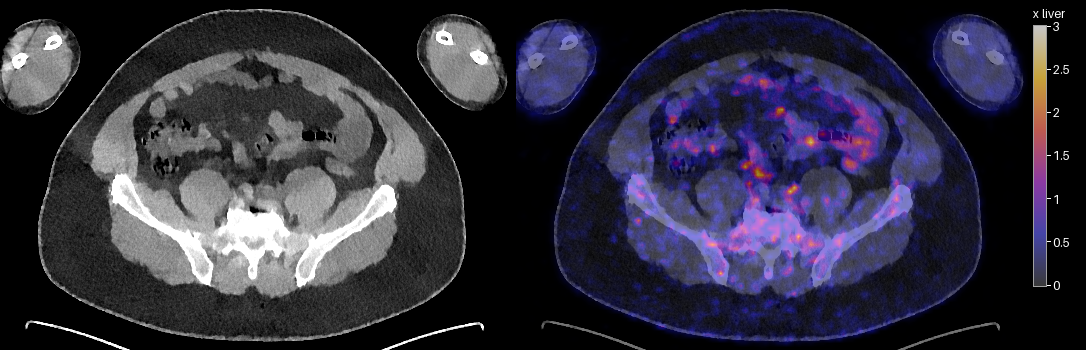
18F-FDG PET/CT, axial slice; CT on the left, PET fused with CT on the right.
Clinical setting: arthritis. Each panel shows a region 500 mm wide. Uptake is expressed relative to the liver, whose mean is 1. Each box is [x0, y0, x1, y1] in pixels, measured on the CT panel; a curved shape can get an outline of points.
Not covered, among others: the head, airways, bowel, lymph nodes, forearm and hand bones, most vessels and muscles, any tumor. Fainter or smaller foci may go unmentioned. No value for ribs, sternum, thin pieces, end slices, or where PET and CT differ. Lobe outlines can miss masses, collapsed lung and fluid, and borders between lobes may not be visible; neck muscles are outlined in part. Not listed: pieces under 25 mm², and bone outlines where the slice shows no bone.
Pelvic level.
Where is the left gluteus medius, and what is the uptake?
At [320, 215, 394, 276]; about 0.2 x liver.
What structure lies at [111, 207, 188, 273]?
Right gluteus medius, about 0.3 x liver.
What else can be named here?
Left iliopsoas muscle: [284, 169, 376, 231]; about 0.3 x liver
Left paraspinal muscles: [260, 260, 293, 294]; about 0.4 x liver
Sacrum: outline 238,206 253,212 271,209 288,231 311,234 314,241 289,253 265,251 258,258 256,276 251,279 249,262 243,253 232,248 224,254 212,245 198,244 193,237 195,232 214,231 225,226 230,211; about 0.9 x liver
Left iliac artery: [271, 181, 285, 193]
Right paraspinal muscles: [215, 254, 247, 291]; about 0.3 x liver
Right iliac vein: [229, 190, 237, 200]
Left iliac bone: outline 382,183 389,183 393,188 395,207 392,211 325,251 315,266 314,276 298,287 296,265 305,249 319,235 354,222; about 0.7 x liver
Right iliac bone: outline 120,172 128,176 143,207 156,220 176,231 189,232 206,252 212,263 208,285 202,284 193,274 186,252 175,239 112,201 112,182; about 0.7 x liver
Right iliac artery: [240, 184, 250, 191]
Right iliopsoas muscle: [137, 170, 227, 229]; about 0.3 x liver
Right gluteus maximus: [160, 275, 188, 282]
Left iliac vein: [261, 186, 280, 202]